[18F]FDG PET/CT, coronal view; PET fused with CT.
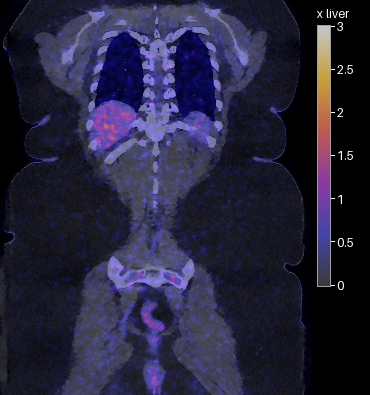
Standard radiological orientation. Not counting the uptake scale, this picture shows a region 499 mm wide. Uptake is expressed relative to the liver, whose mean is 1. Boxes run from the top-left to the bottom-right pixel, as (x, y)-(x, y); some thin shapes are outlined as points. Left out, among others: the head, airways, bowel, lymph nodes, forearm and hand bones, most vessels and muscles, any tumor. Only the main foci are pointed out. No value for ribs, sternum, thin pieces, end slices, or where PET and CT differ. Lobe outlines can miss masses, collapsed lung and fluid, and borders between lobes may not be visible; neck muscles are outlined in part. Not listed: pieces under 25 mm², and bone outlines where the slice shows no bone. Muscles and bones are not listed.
The plane lies in the back part of the trunk.
Liver (94, 100)-(134, 148): here 1.0 times the whole liver's mean. The left lower lobe is at (175, 30)-(214, 116), mean uptake 0.4 times the liver's. Right lower lobe (95, 39)-(142, 109): mean uptake 0.4 times the liver's. Right upper lobe: (107, 32)-(131, 50). The spleen is at (193, 112)-(211, 133).